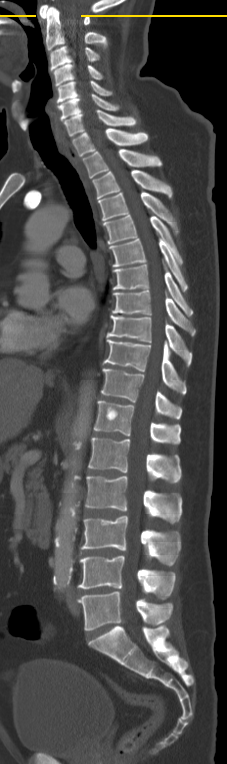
Sagittal CT along the spine; the yellow line, broken over the vertebra, marks the level of the next picture.
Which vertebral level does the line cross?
The slice is at C1, the atlas.
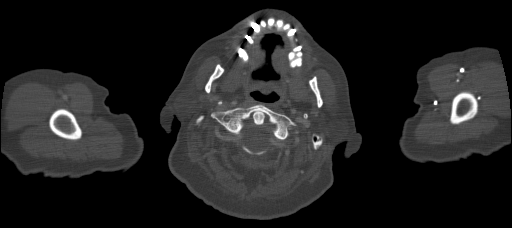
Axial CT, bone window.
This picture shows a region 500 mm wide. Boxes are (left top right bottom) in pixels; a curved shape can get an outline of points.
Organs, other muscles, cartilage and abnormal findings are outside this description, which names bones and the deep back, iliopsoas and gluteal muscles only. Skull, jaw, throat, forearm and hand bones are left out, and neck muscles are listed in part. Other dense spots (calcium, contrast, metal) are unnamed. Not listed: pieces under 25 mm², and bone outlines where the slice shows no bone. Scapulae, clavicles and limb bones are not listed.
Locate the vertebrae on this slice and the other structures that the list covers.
Structures:
C1 vertebra: (211 106 294 138)
Part of C2: (254 112 263 123)